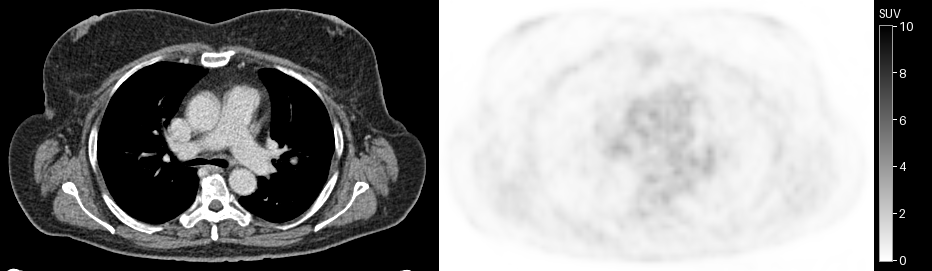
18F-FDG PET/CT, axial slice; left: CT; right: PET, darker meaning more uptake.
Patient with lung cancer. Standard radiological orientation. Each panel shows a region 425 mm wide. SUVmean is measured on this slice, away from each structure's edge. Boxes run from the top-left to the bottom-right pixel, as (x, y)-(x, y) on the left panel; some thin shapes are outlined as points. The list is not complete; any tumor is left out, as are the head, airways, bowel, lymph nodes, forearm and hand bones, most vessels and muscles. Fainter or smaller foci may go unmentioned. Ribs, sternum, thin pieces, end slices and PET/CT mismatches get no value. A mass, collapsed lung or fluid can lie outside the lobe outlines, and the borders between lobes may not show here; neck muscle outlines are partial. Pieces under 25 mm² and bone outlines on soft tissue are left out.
The slice passes through the chest.
Anatomy and uptake:
Left lower lobe: (239, 178)-(320, 221); SUVmean 0.6
Right lower lobe: (110, 176)-(198, 223); SUVmean 0.6
Left upper lobe: (259, 68)-(333, 186); SUVmean 0.6
Right upper lobe: (97, 62)-(204, 194); SUVmean 0.5
Aorta: (188, 95)-(219, 131) and (228, 168)-(256, 195); SUVmean 2.0
Pulmonary artery: outline (233, 90) (246, 90) (255, 98) (247, 127) (269, 164) (263, 174) (248, 169) (229, 146) (205, 149) (192, 155) (182, 152) (190, 142) (216, 127) (224, 112) (225, 98); SUVmean 2.0
Left deep back muscles: (219, 221)-(252, 240); SUVmean 0.8
Right deep back muscles: (179, 221)-(209, 238); SUVmean 0.7
Left scapula: outline (357, 182) (365, 183) (367, 188) (359, 193) (343, 212) (315, 229) (318, 224) (336, 215) (349, 203)
Right scapula: outline (67, 182) (75, 186) (84, 208) (112, 227) (113, 232) (91, 217) (73, 195) (63, 190) (62, 187)
Sternum: (202, 51)-(232, 67)
Vertebrae (parts of two levels): outline (215, 175) (224, 180) (228, 205) (242, 213) (247, 225) (240, 225) (233, 217) (225, 217) (216, 222) (200, 219) (186, 228) (183, 225) (186, 218) (203, 206) (203, 180) and (211, 226)-(217, 239); SUVmean 1.6
Right ribs: (111, 59)-(156, 92) and (90, 130)-(96, 171) and outline (105, 196) (134, 221) (148, 227) (161, 227) (161, 229) (145, 232) (133, 228) (114, 214) and (180, 198)-(198, 223)
Left ribs: (280, 68)-(321, 97) and (334, 124)-(343, 155) and outline (334, 175) (335, 181) (329, 194) (316, 211) (289, 228) (277, 228) (282, 225) (295, 224) (304, 218) (311, 211) and (232, 198)-(240, 209) and (244, 213)-(251, 221)